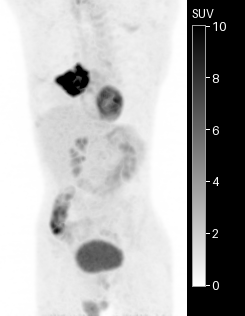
FDG PET maximum intensity projection (MIP), seen from 25° left of the front (left anterior oblique), from the shoulders to the upper thighs; darker means more uptake.
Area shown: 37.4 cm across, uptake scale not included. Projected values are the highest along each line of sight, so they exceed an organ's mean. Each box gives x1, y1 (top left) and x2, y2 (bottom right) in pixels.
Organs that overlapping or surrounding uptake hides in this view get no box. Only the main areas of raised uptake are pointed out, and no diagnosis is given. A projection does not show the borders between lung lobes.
The right thyroid lobe is at x1=68 y1=0 x2=85 y2=26, projected value about SUV 1.6. Heart, x1=70 y1=73 x2=124 y2=124, peak above SUV 10, the top of the scale. Liver, x1=37 y1=105 x2=122 y2=191, projected value about SUV 1.6. The stomach is at x1=82 y1=123 x2=138 y2=200, peak SUV 3.6 in this picture. Spleen x1=123 y1=126 x2=147 y2=168: projected value about SUV 1.6. Right kidney, x1=64 y1=126 x2=95 y2=181, peak SUV 4.9 in this picture. Left kidney, x1=109 y1=135 x2=142 y2=183, peak SUV 4.1 in this picture. Urinary bladder, x1=74 y1=245 x2=123 y2=277, peak SUV 6.9 in this picture.
Focal uptake in the region below the hip bones, near the midline, at x1=89 y1=306 x2=95 y2=313: peak SUV 4.8 in this picture. There is a focus of increased uptake in the lower neck, near the midline (peak SUV 3.8 in this picture), at x1=75 y1=0 x2=81 y2=5.
Further increased uptake at x1=49 y1=205 x2=68 y2=235 (peak SUV 9.4 in this picture) lies outside the named organs, though on this projection it may overlap them. There is also increased uptake at x1=74 y1=240 x2=118 y2=257 on this projection (peak SUV 6.6 in this picture).